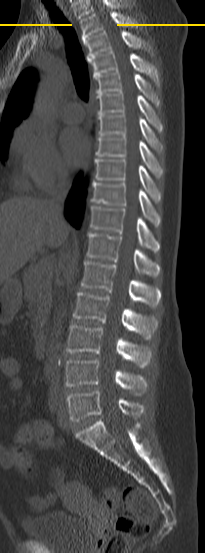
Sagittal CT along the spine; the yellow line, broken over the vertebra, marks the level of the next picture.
Level: T2.
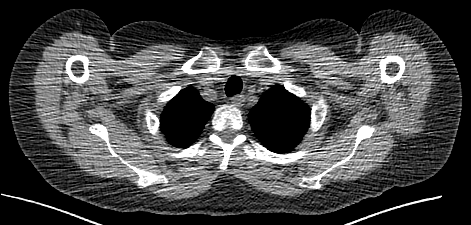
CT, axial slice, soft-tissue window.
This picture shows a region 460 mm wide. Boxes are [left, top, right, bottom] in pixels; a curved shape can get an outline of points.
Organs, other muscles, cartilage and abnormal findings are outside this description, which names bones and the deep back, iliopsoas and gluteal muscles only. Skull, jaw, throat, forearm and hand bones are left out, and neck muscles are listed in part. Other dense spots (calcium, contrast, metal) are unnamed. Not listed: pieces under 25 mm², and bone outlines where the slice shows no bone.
T2 vertebra: [212, 106, 242, 129] and [212, 138, 243, 169]. The part of T3 is at [244, 146, 254, 157] and [198, 147, 206, 154] and [210, 135, 219, 140] and [235, 135, 243, 140]. Left 1st rib at [284, 81, 303, 96]. The left 2nd rib is at [312, 100, 325, 129]. Left 3rd rib: [254, 143, 303, 163]. Right 1st rib: [160, 86, 180, 100]. Right 2nd rib at [146, 110, 157, 132]. The right 3rd rib is at [172, 143, 200, 157]. The left clavicle is at [245, 49, 282, 72]. Right clavicle at [181, 52, 219, 73]. The left humerus is at [379, 55, 404, 83]. Right humerus: [66, 54, 89, 83]. Left scapula at outline 362,125 372,127 372,133 357,145 347,161 325,174 317,187 303,180 323,172 348,156 355,144 357,131. The right scapula is at outline 122,161 162,177 150,184 141,185 138,182 138,176 and [90, 123, 117, 156]. The left deep back muscles are at [230, 149, 256, 173]. The right deep back muscles are at [197, 146, 222, 171].